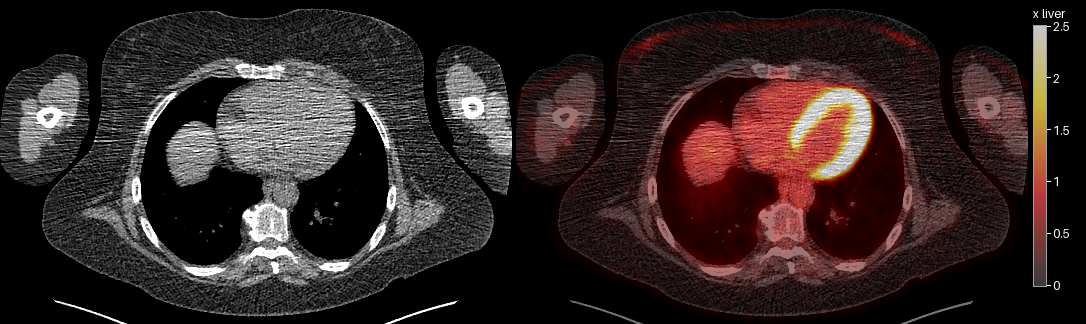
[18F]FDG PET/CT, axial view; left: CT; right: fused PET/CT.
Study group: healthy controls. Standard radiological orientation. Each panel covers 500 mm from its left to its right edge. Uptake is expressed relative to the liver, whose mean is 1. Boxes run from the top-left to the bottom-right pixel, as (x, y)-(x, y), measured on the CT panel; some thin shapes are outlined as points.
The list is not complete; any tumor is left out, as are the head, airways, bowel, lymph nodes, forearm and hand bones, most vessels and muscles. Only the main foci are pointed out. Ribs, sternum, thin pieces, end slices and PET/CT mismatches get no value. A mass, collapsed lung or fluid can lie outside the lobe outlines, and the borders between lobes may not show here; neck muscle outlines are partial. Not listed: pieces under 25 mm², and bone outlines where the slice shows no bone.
Lower chest and upper abdomen.
The liver is at (175, 130)-(209, 166), here 1.0 times the whole liver's mean. Left lower lobe (292, 173)-(387, 258): mean uptake 0.3 times the liver's. Right lower lobe, (141, 152)-(261, 265), mean uptake 0.3 times the liver's. Right middle lobe outline (207, 78) (246, 81) (232, 88) (218, 103) (214, 115) (215, 139) (203, 126) (186, 126) (172, 141) (168, 151) (144, 157) (150, 132) (159, 115) (178, 95): mean uptake 0.2 times the liver's. The left upper lobe is at (327, 103)-(387, 177), mean uptake 0.2 times the liver's. The myocardium is at outline (323, 88) (339, 90) (350, 102) (354, 113) (353, 134) (344, 154) (333, 166) (313, 177) (303, 177) (295, 172) (295, 168) (319, 164) (340, 143) (346, 129) (345, 108) (330, 95) (318, 98) (299, 123) (283, 135) (279, 149) (275, 146) (274, 133) (304, 98), above 2.5 times the liver's mean, the top of the scale. Left atrium: (268, 153)-(291, 169). Right atrium, (220, 116)-(270, 164), mean uptake 0.9 times the liver's. The left ventricle is at (280, 96)-(345, 167), mean uptake 1.2 times the liver's. The right ventricle is at (240, 81)-(322, 135), mean uptake 0.9 times the liver's. Aorta (275, 184)-(300, 208): mean uptake 0.8 times the liver's. The left deep back muscles are at (280, 258)-(313, 277), mean uptake 0.4 times the liver's. Right deep back muscles, (228, 258)-(268, 277), mean uptake 0.3 times the liver's. Left humerus (461, 96)-(484, 118): mean uptake 0.2 times the liver's. The right humerus is at (36, 107)-(62, 128), mean uptake 0.3 times the liver's. The sternum is at (247, 66)-(276, 78). Vertebrae (parts of two levels), (244, 204)-(287, 241) and (242, 247)-(297, 262) and (272, 262)-(277, 272), mean uptake 0.5 times the liver's. Right ribs: (146, 93)-(176, 127) and (132, 178)-(140, 201) and (141, 218)-(157, 246) and (186, 267)-(222, 275). The left ribs are at (366, 104)-(388, 147) and (388, 187)-(394, 209) and (371, 224)-(385, 249) and (320, 262)-(348, 271).